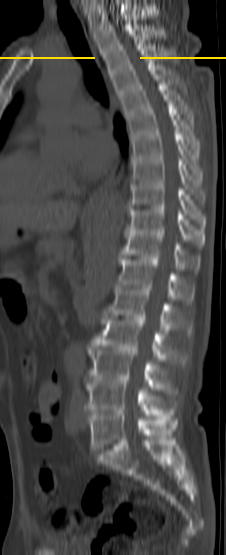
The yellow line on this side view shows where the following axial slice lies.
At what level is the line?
The line crosses the T3 vertebral body.
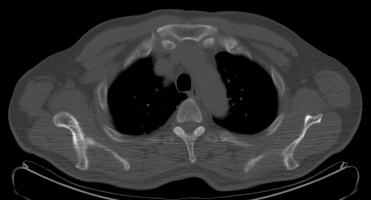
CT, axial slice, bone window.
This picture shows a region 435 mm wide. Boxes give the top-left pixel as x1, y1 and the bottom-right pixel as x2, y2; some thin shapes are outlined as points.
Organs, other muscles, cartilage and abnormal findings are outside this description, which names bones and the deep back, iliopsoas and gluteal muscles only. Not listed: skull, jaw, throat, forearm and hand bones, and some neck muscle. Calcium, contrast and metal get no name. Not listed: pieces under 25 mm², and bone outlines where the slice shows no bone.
T3 vertebra at x1=177 y1=99 x2=201 y2=122 and outline 175,128 188,135 196,129 204,129 192,144 194,161 190,161 187,146 184,140 173,131. Part of T4 at x1=211 y1=137 x2=216 y2=140. Left 1st rib: x1=225 y1=39 x2=250 y2=57. Left 2nd rib: x1=271 y1=70 x2=284 y2=94. The left 3rd rib is at x1=267 y1=115 x2=282 y2=134. Left 4th rib: x1=221 y1=134 x2=237 y2=142. Right 1st rib at x1=125 y1=43 x2=151 y2=66. The right 2nd rib is at x1=98 y1=83 x2=106 y2=109. The right 3rd rib is at x1=105 y1=127 x2=125 y2=141. Sternum at x1=162 y1=24 x2=213 y2=40. The left clavicle is at x1=202 y1=36 x2=216 y2=46. Right clavicle at x1=159 y1=38 x2=175 y2=49. Left scapula: outline 307,114 321,114 321,119 306,130 299,143 294,155 297,166 288,168 281,155 272,154 260,158 245,169 252,157 271,148 282,148 295,138. Right scapula: outline 59,110 73,114 89,134 124,158 128,168 111,152 97,146 89,146 86,150 87,167 77,167 70,131 53,122 53,116. Left deep back muscles at x1=196 y1=138 x2=224 y2=160. The right deep back muscles are at x1=155 y1=137 x2=185 y2=161.